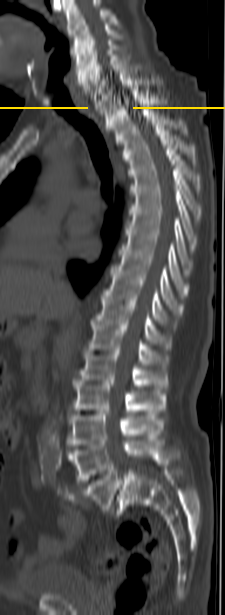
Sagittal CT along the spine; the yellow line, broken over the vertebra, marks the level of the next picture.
The line crosses the T1 vertebral body.
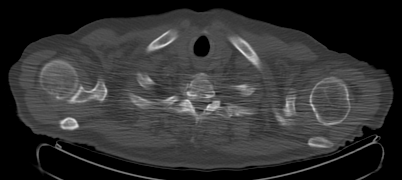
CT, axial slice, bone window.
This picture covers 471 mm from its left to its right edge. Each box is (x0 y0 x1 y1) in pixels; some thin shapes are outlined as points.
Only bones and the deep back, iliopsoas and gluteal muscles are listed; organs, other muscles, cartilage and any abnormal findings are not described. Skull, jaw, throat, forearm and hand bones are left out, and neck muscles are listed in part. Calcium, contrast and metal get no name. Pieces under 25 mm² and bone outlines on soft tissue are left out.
On this slice:
Part of C7: (196 73 204 77)
T1 vertebra: (186 78 214 98) and (192 113 200 120)
Part of T2: (170 100 195 113) and (204 101 228 117)
Left 1st rib: (231 85 254 95)
Left 2nd rib: (228 105 251 115)
Right 1st rib: (137 73 154 88)
Right 2nd rib: (131 95 179 108)
Left clavicle: outline 231,37 240,38 254,50 261,64 259,69 236,47 and (275 110 295 126)
Right clavicle: (146 30 177 52)
Left humerus: (309 77 350 125)
Right humerus: (40 59 79 102)
Left scapula: (282 95 312 121) and (309 136 331 147)
Right scapula: (66 80 106 103) and (59 117 78 129)
Left deep back muscles: (201 116 226 141)
Right deep back muscles: (163 114 191 138)